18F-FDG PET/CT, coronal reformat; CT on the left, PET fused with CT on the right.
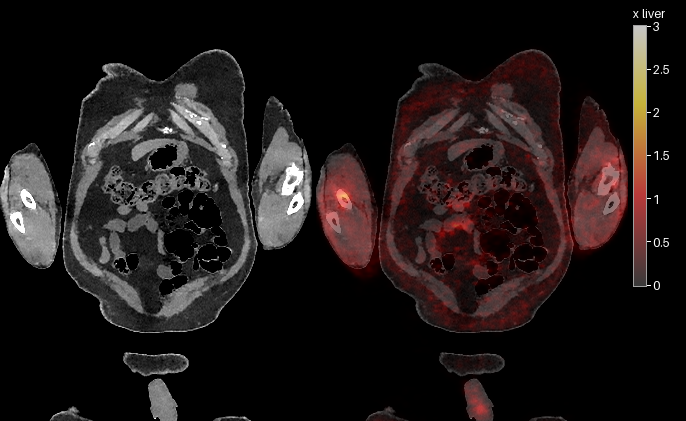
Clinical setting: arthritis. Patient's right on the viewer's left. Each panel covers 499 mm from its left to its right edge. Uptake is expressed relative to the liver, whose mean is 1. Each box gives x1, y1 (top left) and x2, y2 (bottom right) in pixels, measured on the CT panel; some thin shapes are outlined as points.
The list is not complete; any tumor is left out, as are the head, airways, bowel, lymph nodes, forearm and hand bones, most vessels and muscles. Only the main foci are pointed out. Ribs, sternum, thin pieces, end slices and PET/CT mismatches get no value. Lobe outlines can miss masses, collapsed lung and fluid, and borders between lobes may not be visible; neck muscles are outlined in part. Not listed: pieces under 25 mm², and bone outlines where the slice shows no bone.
The plane lies in the front part of the trunk.
Outlined structures:
Liver: x1=131 y1=137 x2=174 y2=159
Stomach: x1=147 y1=141 x2=187 y2=170; mean uptake 0.1 times the liver's
Left humerus: x1=292 y1=162 x2=298 y2=168